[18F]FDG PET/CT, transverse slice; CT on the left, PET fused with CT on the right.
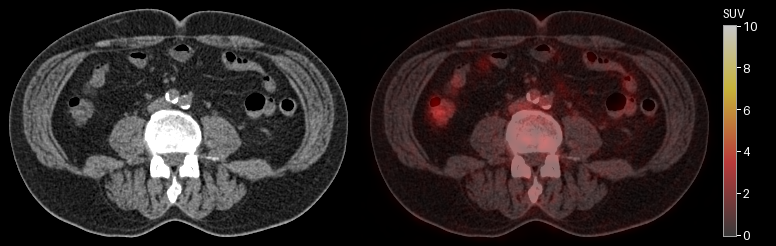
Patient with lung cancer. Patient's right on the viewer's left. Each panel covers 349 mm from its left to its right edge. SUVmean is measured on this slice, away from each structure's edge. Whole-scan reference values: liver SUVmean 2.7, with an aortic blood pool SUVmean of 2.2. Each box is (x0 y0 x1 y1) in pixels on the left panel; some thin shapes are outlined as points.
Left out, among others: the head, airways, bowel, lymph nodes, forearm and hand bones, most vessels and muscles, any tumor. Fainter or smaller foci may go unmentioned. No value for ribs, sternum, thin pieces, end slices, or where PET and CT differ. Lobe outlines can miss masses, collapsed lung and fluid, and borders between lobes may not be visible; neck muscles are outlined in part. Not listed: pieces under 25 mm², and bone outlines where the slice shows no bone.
Abdominal level.
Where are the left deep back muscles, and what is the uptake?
At (183 169 239 215); SUVmean about 0.6.
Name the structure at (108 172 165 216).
Right deep back muscles, SUVmean about 0.7.
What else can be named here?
Vertebrae (parts of two levels): (144 111 200 176) and (151 155 162 176) and (157 165 168 176) and (180 165 193 174) and (168 180 180 201); SUVmean about 1.7
Right psoas: (112 117 143 158); SUVmean about 0.8
Right common iliac artery: (166 89 179 102)
Left common iliac artery: (180 95 191 108)
Left psoas: (201 115 237 156); SUVmean about 0.8
Inferior vena cava: (149 99 167 110)